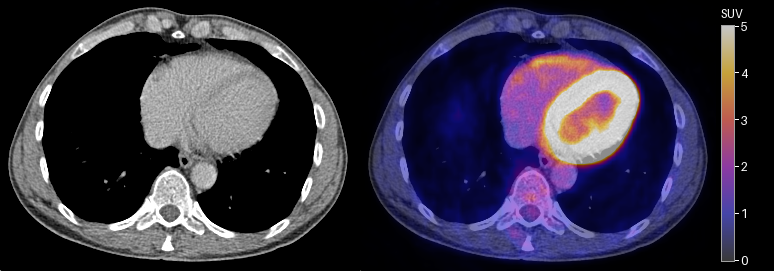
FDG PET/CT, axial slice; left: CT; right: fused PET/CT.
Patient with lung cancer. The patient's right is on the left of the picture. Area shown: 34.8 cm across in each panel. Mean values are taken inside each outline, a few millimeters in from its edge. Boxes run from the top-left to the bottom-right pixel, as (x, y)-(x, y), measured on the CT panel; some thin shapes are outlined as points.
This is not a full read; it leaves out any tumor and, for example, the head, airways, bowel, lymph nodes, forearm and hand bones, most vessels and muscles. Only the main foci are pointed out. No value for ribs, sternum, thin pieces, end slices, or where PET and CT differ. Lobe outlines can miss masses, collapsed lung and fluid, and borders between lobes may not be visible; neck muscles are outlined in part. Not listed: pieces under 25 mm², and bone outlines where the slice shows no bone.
Chest.
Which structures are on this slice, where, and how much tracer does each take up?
Structures:
- Left lower lobe: (198, 83)-(314, 232); SUVmean about 0.6
- Right lower lobe: (43, 59)-(177, 222); SUVmean about 0.5
- Right middle lobe: outline (137, 32) (156, 34) (166, 45) (197, 45) (190, 50) (160, 56) (142, 87) (136, 79) (113, 65) (96, 59) (77, 59) (105, 40); SUVmean about 0.4
- Left upper lobe: outline (212, 39) (261, 46) (293, 69) (302, 82) (280, 91) (268, 71) (233, 48) (215, 47) (211, 44); SUVmean about 0.4
- Myocardium: outline (251, 66) (264, 69) (278, 85) (278, 110) (259, 141) (237, 153) (220, 155) (209, 146) (242, 142) (262, 124) (272, 98) (268, 80) (257, 73) (240, 79) (221, 101) (197, 119) (194, 131) (189, 127) (189, 111) (228, 77); over SUV 5, where the scale ends
- Right atrium: (140, 80)-(184, 142); SUVmean about 1.8
- Left ventricle: (195, 74)-(271, 145); SUVmean about 4.4
- Right ventricle: (158, 52)-(250, 116); SUVmean about 2.6
- Aorta: (191, 162)-(216, 188); SUVmean about 1.7
- Inferior vena cava: (145, 128)-(171, 148)
- Left deep back muscles: (174, 231)-(231, 253); SUVmean about 0.7
- Right deep back muscles: (115, 228)-(164, 248); SUVmean about 0.9
- Sternum: (174, 32)-(182, 36)
- Vertebrae (parts of two levels): (137, 171)-(204, 233) and (163, 236)-(171, 250); SUVmean about 1.8
- Right ribs: (40, 86)-(50, 105) and (37, 122)-(42, 139) and (41, 159)-(48, 182) and outline (146, 200) (148, 202) (147, 211) (134, 223) (119, 229) (111, 228) (114, 223) (121, 222) (136, 214) and (60, 205)-(77, 224)
- Left ribs: (280, 52)-(298, 70) and (314, 105)-(324, 128) and (314, 143)-(321, 165) and (302, 179)-(311, 201) and outline (195, 202) (212, 223) (225, 229) (231, 235) (218, 235) (194, 216) (193, 205) and (265, 220)-(287, 238)